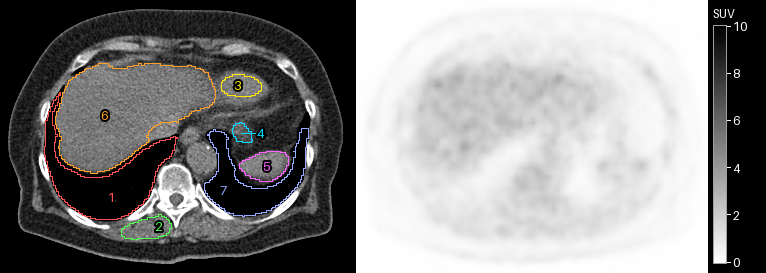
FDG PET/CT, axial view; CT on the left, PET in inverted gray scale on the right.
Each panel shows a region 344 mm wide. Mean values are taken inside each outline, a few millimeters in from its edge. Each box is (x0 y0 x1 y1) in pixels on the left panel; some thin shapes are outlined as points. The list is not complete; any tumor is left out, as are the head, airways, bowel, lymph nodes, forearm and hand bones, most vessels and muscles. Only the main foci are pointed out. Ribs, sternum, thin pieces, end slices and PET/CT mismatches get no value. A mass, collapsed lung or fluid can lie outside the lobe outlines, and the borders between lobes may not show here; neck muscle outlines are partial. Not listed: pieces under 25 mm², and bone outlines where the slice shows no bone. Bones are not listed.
Level of the lung bases and upper abdomen.
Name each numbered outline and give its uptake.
1: lower lobe of the right lung, mean SUV 0.7
2: right paraspinal muscles, mean SUV 1.3
3: right ventricle
4: stomach with its contents
5: spleen
6: liver, mean SUV 2.2
7: lower lobe of the left lung, mean SUV 0.7
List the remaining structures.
Upper lobe of the left lung: (302 114 309 127)
Aorta: (185 142 215 173); mean SUV 1.5
IVC: (147 122 177 139); mean SUV 1.7
Left paraspinal muscles: (181 213 232 238); mean SUV 1.3